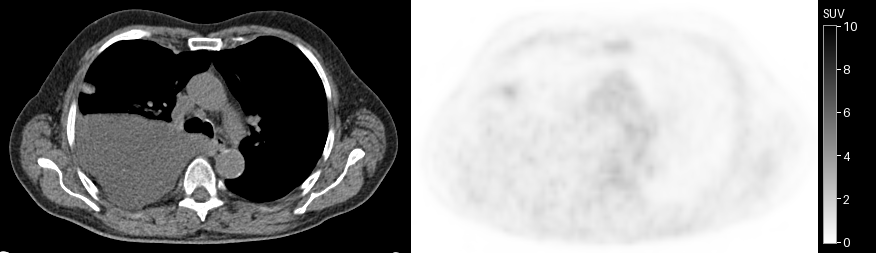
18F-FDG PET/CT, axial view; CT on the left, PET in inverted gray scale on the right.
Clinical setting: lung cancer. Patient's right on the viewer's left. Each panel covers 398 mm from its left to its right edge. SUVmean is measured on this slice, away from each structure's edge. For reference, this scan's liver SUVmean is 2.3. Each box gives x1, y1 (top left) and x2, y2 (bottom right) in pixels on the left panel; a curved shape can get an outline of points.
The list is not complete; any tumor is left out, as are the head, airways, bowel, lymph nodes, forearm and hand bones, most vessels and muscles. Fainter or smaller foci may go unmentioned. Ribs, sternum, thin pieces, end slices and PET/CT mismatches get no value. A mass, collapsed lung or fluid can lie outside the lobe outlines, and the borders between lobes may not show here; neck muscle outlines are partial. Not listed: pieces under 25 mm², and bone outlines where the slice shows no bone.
The slice passes through the chest.
The left lower lobe is at x1=225 y1=154 x2=311 y2=201, SUVmean 0.4, well below the liver. Left upper lobe x1=211 y1=37 x2=326 y2=169: SUVmean 0.4, well below the liver. The right upper lobe is at x1=79 y1=40 x2=209 y2=120, SUVmean 0.5, well below the liver. Aorta x1=187 y1=73 x2=226 y2=110 and x1=216 y1=148 x2=244 y2=178: SUVmean 1.6, below the liver. Left deep back muscles, x1=208 y1=208 x2=246 y2=229, SUVmean 0.8. The right deep back muscles are at x1=158 y1=208 x2=197 y2=230, SUVmean 0.9. Left scapula at outline 357,148 363,151 363,155 347,168 342,178 335,185 314,197 303,211 296,211 312,193 322,191 341,175 350,153. Right scapula at outline 40,158 53,162 61,173 65,187 89,199 97,208 67,192 60,183 58,173 54,169 41,166 38,162. The sternum is at x1=188 y1=37 x2=221 y2=49. Vertebrae (parts of two levels), x1=179 y1=158 x2=223 y2=210 and x1=198 y1=211 x2=206 y2=219, SUVmean 1.9. Right ribs at x1=99 y1=31 x2=144 y2=52 and x1=67 y1=105 x2=75 y2=145 and x1=79 y1=171 x2=98 y2=199. Left ribs at x1=299 y1=46 x2=331 y2=98 and x1=324 y1=131 x2=332 y2=159 and x1=301 y1=171 x2=318 y2=195 and x1=218 y1=182 x2=222 y2=189.